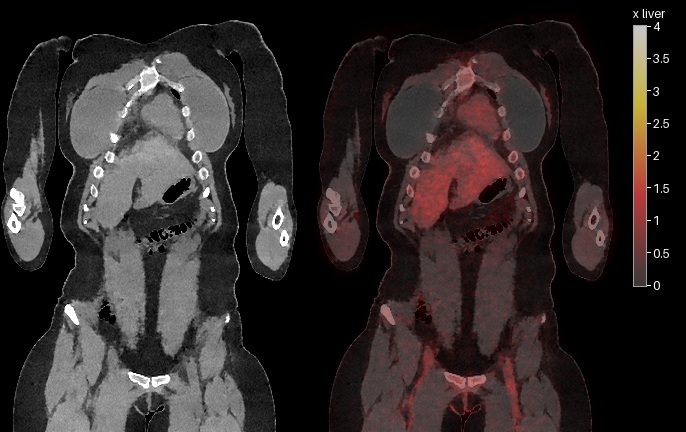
FDG PET/CT, coronal reformat; CT on the left, PET fused with CT on the right.
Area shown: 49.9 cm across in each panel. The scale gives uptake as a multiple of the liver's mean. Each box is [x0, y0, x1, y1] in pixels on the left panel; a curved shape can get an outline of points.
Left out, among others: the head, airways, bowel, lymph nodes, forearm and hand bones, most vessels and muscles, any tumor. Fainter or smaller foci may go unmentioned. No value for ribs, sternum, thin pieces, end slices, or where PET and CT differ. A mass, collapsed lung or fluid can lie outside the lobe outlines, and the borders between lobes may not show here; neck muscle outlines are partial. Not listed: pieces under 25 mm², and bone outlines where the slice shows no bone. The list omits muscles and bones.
The plane lies in the front part of the trunk.
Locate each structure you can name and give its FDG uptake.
Anatomy and uptake:
- Liver: [94, 136, 193, 226]; mean uptake on this slice 0.9 times the whole liver's mean
- Left upper lobe: [172, 89, 179, 96]
- Stomach: [157, 175, 195, 204]; mean uptake 0.2 times the liver's
- Right ventricle: [145, 95, 180, 136]; mean uptake 0.7 times the liver's
- Left femoral artery: [190, 357, 196, 379]
- Right external iliac or femoral artery: [108, 346, 114, 359]
- Left femoral vein: [185, 365, 191, 375]
- Right external iliac or femoral vein: [108, 353, 116, 371]